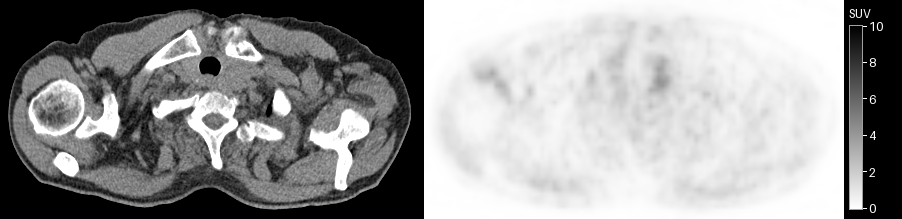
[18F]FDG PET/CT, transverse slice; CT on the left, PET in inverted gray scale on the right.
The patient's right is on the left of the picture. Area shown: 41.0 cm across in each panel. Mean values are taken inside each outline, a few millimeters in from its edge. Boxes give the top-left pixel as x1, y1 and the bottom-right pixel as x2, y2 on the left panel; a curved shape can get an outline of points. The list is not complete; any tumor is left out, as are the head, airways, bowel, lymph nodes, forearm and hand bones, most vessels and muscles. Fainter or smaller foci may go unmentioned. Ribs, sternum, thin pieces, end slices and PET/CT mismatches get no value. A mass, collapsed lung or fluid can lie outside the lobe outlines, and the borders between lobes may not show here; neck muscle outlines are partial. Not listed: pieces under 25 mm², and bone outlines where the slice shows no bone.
Lower neck and top of the chest.
[{"structure": "left thyroid lobe", "location": "x1=216 y1=54 x2=233 y2=84"}, {"structure": "right thyroid lobe", "location": "x1=184 y1=56 x2=201 y2=82", "uptake": "SUVmean about 2.0"}, {"structure": "left deep back muscles", "location": "x1=223 y1=138 x2=249 y2=168", "uptake": "SUVmean about 1.2"}, {"structure": "right deep back muscles", "location": "x1=177 y1=133 x2=206 y2=163", "uptake": "SUVmean about 0.9"}, {"structure": "left clavicle", "location": "x1=226 y1=39 x2=261 y2=61", "uptake": "SUVmean about 1.1"}, {"structure": "right clavicle", "location": "x1=145 y1=31 x2=200 y2=71", "uptake": "SUVmean about 1.0"}, {"structure": "right humerus", "location": "x1=28 y1=80 x2=83 y2=135", "uptake": "SUVmean about 0.5"}, {"structure": "left scapula", "location": "outline 347,109 360,113 369,126 363,137 347,146 351,164 346,186 339,189 335,186 336,154 311,140 310,133 312,129 333,131", "uptake": "SUVmean about 0.9"}, {"structure": "right scapula", "location": "x1=73 y1=96 x2=119 y2=138 and x1=53 y1=152 x2=78 y2=176", "uptake": "SUVmean about 0.7"}, {"structure": "sternum", "location": "x1=224 y1=27 x2=242 y2=43"}, {"structure": "vertebrae (parts of two levels)", "location": "x1=187 y1=93 x2=237 y2=168 and x1=237 y1=126 x2=253 y2=140", "uptake": "SUVmean about 1.5"}, {"structure": "right rib", "location": "x1=154 y1=97 x2=195 y2=117"}, {"structure": "left ribs", "location": "x1=274 y1=92 x2=289 y2=115 and x1=248 y1=121 x2=282 y2=138"}]
A focus of increased uptake lies in the lower neck or upper chest, left of the midline, next to the left thyroid lobe and the left clavicle, at x1=225 y1=59 x2=245 y2=91; peak SUV 4.2 in this picture. There is a focus of increased uptake in the right arm or shoulder (peak SUV 3.3 in this picture), at x1=63 y1=70 x2=70 y2=77.